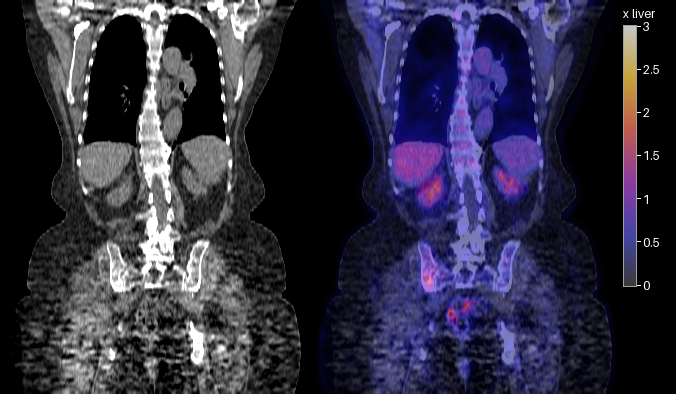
[18F]FDG PET/CT, coronal reformat; CT on the left, PET fused with CT on the right.
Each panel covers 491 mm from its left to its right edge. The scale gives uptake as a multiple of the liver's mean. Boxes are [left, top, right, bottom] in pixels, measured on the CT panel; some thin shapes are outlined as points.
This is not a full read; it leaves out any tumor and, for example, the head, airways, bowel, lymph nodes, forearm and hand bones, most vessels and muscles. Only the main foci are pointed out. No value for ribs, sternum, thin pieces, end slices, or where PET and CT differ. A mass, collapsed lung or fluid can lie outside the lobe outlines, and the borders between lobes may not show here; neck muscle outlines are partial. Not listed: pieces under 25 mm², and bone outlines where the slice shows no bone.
The plane lies in the back part of the trunk.
Left kidney [181, 166, 206, 193]: about 1.2 x liver. Right kidney [106, 181, 131, 205]: about 1.4 x liver. Liver, [82, 141, 131, 187], here 1.1 times the whole liver's mean. Lower lobe of the left lung, [172, 81, 225, 149], about 0.4 x liver. Lower lobe of the right lung, [86, 63, 146, 140], about 0.4 x liver. Upper lobe of the left lung, [166, 16, 220, 93], about 0.2 x liver. Upper lobe of the right lung, [90, 16, 145, 90], about 0.2 x liver. Spleen [181, 138, 228, 183]: about 0.8 x liver. Aorta [163, 106, 182, 137] and [163, 47, 180, 77]: about 0.7 x liver. The pulmonary artery is at [180, 66, 195, 90]. Left paraspinal muscles at [162, 0, 168, 5]. Right paraspinal muscles at [125, 235, 138, 255] and [134, 0, 148, 8]. Left gluteus maximus [217, 275, 247, 324] and [228, 375, 239, 393]: about 0.3 x liver. Right gluteus maximus, [62, 263, 111, 393], about 0.3 x liver. Left gluteus medius [202, 247, 227, 290]: about 0.3 x liver. Right gluteus medius, [96, 244, 109, 284], about 0.4 x liver. The left psoas muscle is at outline 173,184 173,187 174,188 176,188 176,193 178,194 178,196 182,206 182,209 184,213 184,218 183,219 183,221 180,221 180,219 178,218 178,213 177,212 177,203 174,196 174,188 173,187. Right psoas muscle at [140, 178, 143, 196]. Left iliac bone [184, 241, 208, 290]: about 0.7 x liver. The left ischium is at [187, 322, 203, 362], about 0.5 x liver. Right iliac bone [106, 244, 124, 290]: about 1.0 x liver. Right ischium: [109, 347, 114, 359]. The sacrum is at [122, 260, 184, 290], about 0.7 x liver. The left clavicle is at [208, 0, 223, 8]. The right clavicle is at [75, 0, 92, 8]. The left humerus is at [234, 0, 258, 27], about 0.2 x liver. Right humerus at [57, 6, 69, 18]. The left scapula is at [230, 13, 246, 43] and [218, 6, 228, 18] and [236, 75, 242, 99], about 0.4 x liver. Right scapula: outline 77,16 79,16 79,18 81,22 88,22 88,27 85,27 84,28 84,30 82,31 82,33 80,33 79,34 79,37 77,38 76,43 74,44 74,62 72,66 72,74 71,75 71,80 70,81 70,83 71,84 71,93 72,94 72,102 69,102 69,100 67,99 67,88 68,87 68,84 69,83 69,81 70,80 70,69 72,65 72,59 73,58 73,50 74,49 74,44 75,43 75,38 74,37 74,28 76,24 76,19 77,18 and [58, 0, 72, 8]. Vertebrae (parts of 17 levels) [144, 6, 164, 12] and [136, 9, 149, 18] and [159, 9, 171, 18] and [146, 25, 162, 40] and [148, 41, 162, 52] and [148, 53, 159, 68] and [152, 66, 155, 71] and [149, 78, 154, 80] and [147, 81, 155, 93] and [145, 94, 155, 105] and [140, 106, 157, 121] and [139, 122, 160, 137] and [139, 138, 165, 152] and [141, 153, 168, 168] and [143, 169, 169, 187] and [165, 191, 170, 202] and [148, 194, 152, 202] and outline 152,206 154,206 155,218 157,219 154,234 152,234 152,222 149,221 148,218 136,218 139,213 147,213 148,210 152,209 and [168, 210, 173, 221] and [144, 219, 180, 252] and [169, 241, 172, 249] and [140, 244, 143, 246] and [146, 250, 170, 262]: about 0.8 x liver. Right ribs: [113, 6, 136, 18] and [141, 22, 145, 27] and [100, 25, 103, 30] and [92, 41, 95, 49] and [89, 59, 92, 65] and [86, 75, 88, 83] and [84, 91, 86, 99] and [83, 113, 85, 121] and [78, 134, 80, 143] and [77, 159, 79, 165] and [83, 184, 86, 193]. Left ribs: [172, 6, 184, 15] and [187, 9, 200, 21] and [163, 25, 166, 27] and [210, 28, 214, 37] and [218, 47, 221, 55] and [220, 63, 222, 68] and [221, 78, 223, 83] and [221, 94, 224, 102] and [223, 113, 226, 121] and [226, 138, 229, 146] and [229, 159, 231, 168] and [228, 184, 231, 190].